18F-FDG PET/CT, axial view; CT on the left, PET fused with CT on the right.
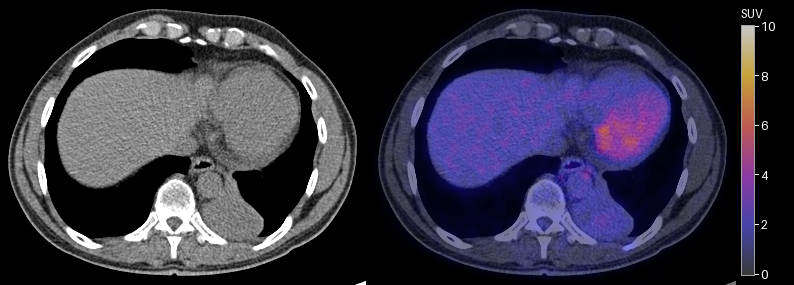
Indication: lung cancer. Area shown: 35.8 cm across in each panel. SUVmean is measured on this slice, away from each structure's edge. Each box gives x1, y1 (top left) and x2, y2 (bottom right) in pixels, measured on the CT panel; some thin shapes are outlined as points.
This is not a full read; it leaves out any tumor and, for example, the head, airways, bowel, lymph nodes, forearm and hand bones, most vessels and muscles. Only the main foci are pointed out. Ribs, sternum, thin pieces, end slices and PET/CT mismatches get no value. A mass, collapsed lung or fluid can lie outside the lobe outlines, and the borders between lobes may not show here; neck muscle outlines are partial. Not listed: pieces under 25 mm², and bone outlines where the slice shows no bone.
Lower chest and upper abdomen.
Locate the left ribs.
At x1=263 y1=46 x2=276 y2=56 and x1=303 y1=77 x2=316 y2=99 and x1=318 y1=118 x2=325 y2=143 and x1=306 y1=171 x2=316 y2=196 and outline 197,213 205,226 222,238 223,242 221,244 210,242 193,224 192,219 and outline 286,218 290,218 290,227 287,231 271,244 255,250 255,246 260,245 269,235 276,232 283,225.
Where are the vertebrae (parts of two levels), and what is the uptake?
At x1=155 y1=180 x2=194 y2=232 and x1=167 y1=237 x2=180 y2=256; SUVmean 1.6.
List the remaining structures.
Right middle lobe: x1=70 y1=40 x2=194 y2=79; SUVmean 0.3, well below the liver
Right ribs: x1=72 y1=47 x2=94 y2=67 and x1=41 y1=98 x2=53 y2=127 and x1=38 y1=163 x2=46 y2=194 and outline 152,212 156,216 155,223 140,239 127,239 127,235 138,229 and x1=67 y1=229 x2=100 y2=248
Myocardium: x1=226 y1=88 x2=297 y2=159; SUVmean 4.1, above the liver
Inferior vena cava: x1=164 y1=134 x2=197 y2=156; SUVmean 1.6, below the liver
Left deep back muscles: x1=178 y1=237 x2=226 y2=262; SUVmean 0.8
Left lower lobe: x1=234 y1=106 x2=316 y2=234; SUVmean 0.5, well below the liver
Left upper lobe: x1=289 y1=75 x2=310 y2=107
Left ventricle: x1=252 y1=98 x2=290 y2=137; SUVmean 3.9, above the liver
Right lower lobe: outline 70,77 80,80 65,98 54,136 63,170 82,187 111,191 158,158 173,155 190,160 184,171 169,173 160,181 145,220 128,233 86,236 67,224 50,196 44,167 46,128 55,101; SUVmean 0.6, well below the liver
Aorta: x1=197 y1=172 x2=222 y2=197; SUVmean 2.1, similar to the liver
Right ventricle: x1=204 y1=68 x2=283 y2=123; SUVmean 2.0, similar to the liver
Right deep back muscles: x1=120 y1=235 x2=170 y2=260; SUVmean 0.8
Liver: x1=58 y1=69 x2=208 y2=183; SUVmean 2.2